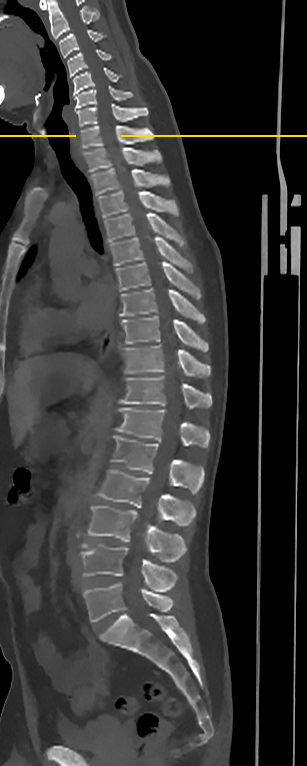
Sagittal CT along the spine; the yellow line, broken over the vertebra, marks the level of the next picture.
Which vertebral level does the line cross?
Level: T1.
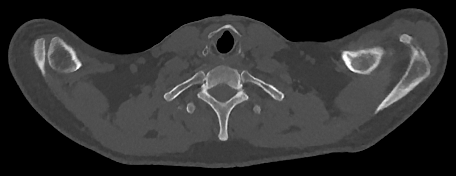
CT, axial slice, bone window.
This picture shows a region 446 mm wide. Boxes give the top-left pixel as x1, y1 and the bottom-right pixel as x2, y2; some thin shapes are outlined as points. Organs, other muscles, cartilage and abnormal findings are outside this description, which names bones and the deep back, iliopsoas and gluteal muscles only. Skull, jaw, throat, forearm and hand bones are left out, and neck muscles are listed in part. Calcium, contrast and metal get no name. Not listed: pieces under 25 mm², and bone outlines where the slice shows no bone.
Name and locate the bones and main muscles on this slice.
T1 vertebra at outline 202,92 222,104 236,93 246,95 247,99 229,113 226,140 219,137 218,116 211,106 199,99 and x1=204 y1=66 x2=241 y2=88. Part of T2: x1=185 y1=100 x2=197 y2=114 and x1=248 y1=103 x2=261 y2=114. The left 1st rib is at outline 243,71 273,85 283,93 282,100 277,100 255,84 244,81. The right 1st rib is at outline 199,72 202,73 200,82 187,87 171,100 166,100 163,97 164,93 175,85. Left clavicle at x1=334 y1=47 x2=384 y2=72. Right clavicle at x1=47 y1=37 x2=88 y2=71. The left scapula is at outline 405,34 418,41 429,66 429,76 406,96 370,119 368,116 373,110 410,71 411,57 400,40. Right scapula at outline 33,37 45,40 46,77 60,102 43,88 24,54. The left deep back muscles are at x1=231 y1=108 x2=257 y2=137. The right deep back muscles are at x1=184 y1=107 x2=214 y2=135.